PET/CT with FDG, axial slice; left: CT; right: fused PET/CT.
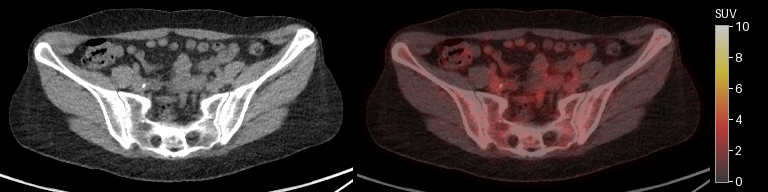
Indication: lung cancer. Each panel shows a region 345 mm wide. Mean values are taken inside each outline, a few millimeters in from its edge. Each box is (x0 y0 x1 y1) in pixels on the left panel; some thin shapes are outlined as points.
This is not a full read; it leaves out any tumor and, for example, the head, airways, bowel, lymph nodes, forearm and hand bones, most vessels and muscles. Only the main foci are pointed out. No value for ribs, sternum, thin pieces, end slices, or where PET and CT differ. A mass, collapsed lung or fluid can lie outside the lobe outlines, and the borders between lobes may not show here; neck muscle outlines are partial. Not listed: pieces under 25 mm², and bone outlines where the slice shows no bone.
Pelvis.
| Structure | Location | Uptake |
|---|---|---|
| left iliac artery | (215 69 220 75) | - |
| right iliac artery | (133 65 139 73) | - |
| left iliac vein | (210 78 223 90) | - |
| right iliac vein | (134 75 142 85) | - |
| left gluteus maximus | outline 279,109 286,113 276,128 231,147 247,125 | SUVmean 0.6 |
| right gluteus maximus | outline 72,118 100,129 123,150 133,154 111,150 79,134 67,123 | SUVmean 0.7 |
| left gluteus medius | outline 306,53 311,56 311,67 298,92 246,119 248,108 257,94 | SUVmean 0.8 |
| right gluteus medius | (38 65 103 123) | SUVmean 0.7 |
| left iliopsoas | outline 285,47 285,54 275,65 244,84 224,82 218,76 228,63 238,62 247,67 | SUVmean 0.8 |
| right iliopsoas | (66 63 136 89) | SUVmean 0.8 |
| left ilium | outline 301,29 309,30 313,41 258,85 239,126 227,142 221,143 219,116 227,95 255,81 276,65 | SUVmean 1.5 |
| right ilium | outline 42,42 81,79 119,93 130,141 128,148 110,133 97,98 87,88 36,58 36,47 | SUVmean 1.5 |
| sacrum | (120 93 226 156) | SUVmean 1.6 |